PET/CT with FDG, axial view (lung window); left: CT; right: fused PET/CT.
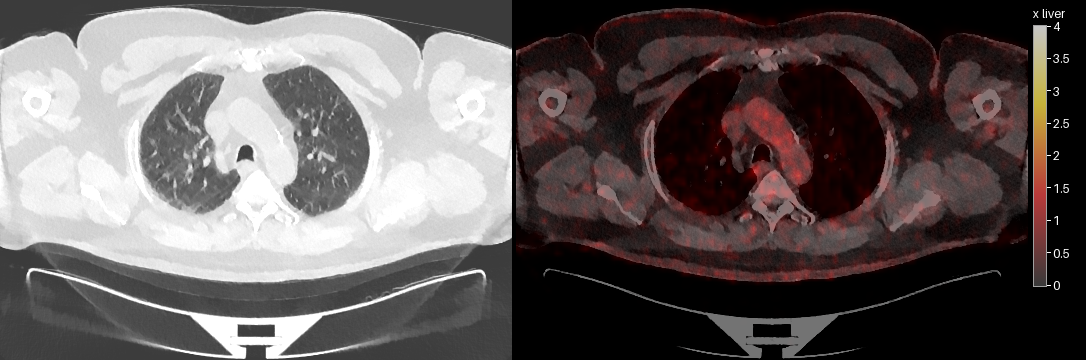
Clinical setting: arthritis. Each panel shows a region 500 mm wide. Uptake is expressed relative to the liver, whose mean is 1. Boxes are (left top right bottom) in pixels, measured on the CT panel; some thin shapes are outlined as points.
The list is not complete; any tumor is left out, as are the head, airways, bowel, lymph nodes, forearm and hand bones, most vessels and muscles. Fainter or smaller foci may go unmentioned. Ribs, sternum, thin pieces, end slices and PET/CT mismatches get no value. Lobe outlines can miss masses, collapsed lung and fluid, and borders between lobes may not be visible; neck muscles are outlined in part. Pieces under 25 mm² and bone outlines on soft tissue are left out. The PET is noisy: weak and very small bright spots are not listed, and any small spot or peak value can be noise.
Chest.
Lower lobe of the left lung (284 187 346 216): about 0.3 x liver. Lower lobe of the right lung: (184 188 234 215). The upper lobe of the left lung is at (264 64 369 200), about 0.2 x liver. Upper lobe of the right lung, (140 70 238 210), about 0.2 x liver. The aorta is at (227 98 295 184), about 0.8 x liver. The left paraspinal muscles are at (261 219 294 244), about 0.2 x liver. The right paraspinal muscles are at (214 217 251 242), about 0.4 x liver. The left humerus is at (457 88 486 118), about 0.3 x liver. Right humerus, (21 87 49 115), about 0.3 x liver. The left scapula is at outline 411,191 421,194 424,197 423,203 420,206 410,207 392,223 376,229 376,225 389,219 396,212. Right scapula: outline 87,185 92,185 97,190 106,209 123,219 123,223 109,215 99,201 90,200 83,195 83,188. The sternum is at (237 49 264 69). Vertebrae (parts of two levels) (239 171 274 196) and (238 201 249 209) and (262 201 275 210) and (238 208 272 235) and (221 213 235 223) and (275 213 291 226): about 0.6 x liver. Right ribs at (192 62 200 70) and outline 135,120 137,164 143,188 150,199 137,184 129,161 127,140 and (234 192 239 202). Left ribs: outline 371,128 376,137 376,167 370,185 364,195 361,195 371,162 369,161 371,159 and (274 193 300 221).